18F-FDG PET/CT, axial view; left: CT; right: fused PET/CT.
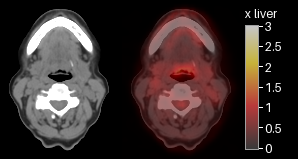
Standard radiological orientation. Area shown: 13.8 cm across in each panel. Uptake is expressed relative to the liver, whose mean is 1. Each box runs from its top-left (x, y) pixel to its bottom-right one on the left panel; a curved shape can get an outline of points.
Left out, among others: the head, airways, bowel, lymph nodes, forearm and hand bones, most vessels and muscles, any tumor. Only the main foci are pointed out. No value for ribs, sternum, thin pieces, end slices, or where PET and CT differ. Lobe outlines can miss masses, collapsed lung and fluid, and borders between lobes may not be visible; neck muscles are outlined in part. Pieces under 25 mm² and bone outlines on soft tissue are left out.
Level of the middle cervical spine.
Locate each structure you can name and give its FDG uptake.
Cervical vertebrae (parts of two levels): (52, 84) to (63, 89) and (36, 86) to (77, 115).